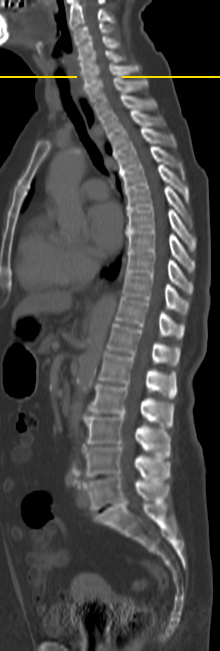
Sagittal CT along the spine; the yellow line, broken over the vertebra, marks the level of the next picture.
The slice is at C6.
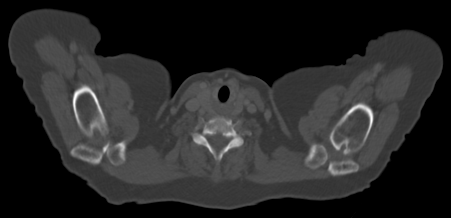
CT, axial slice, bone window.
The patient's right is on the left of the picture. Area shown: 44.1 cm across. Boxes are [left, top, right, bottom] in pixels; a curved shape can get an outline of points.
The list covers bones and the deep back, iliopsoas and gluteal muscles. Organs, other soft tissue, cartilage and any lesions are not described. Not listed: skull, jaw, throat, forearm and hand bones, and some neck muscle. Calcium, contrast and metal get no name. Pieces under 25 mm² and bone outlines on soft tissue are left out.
Labeled structures:
- C6 vertebra: [195, 118, 240, 137] and [197, 141, 242, 160] and [241, 130, 250, 135]
- Part of C7: [192, 133, 206, 141] and [232, 136, 242, 140]
- Left clavicle: [304, 145, 326, 167]
- Right clavicle: [106, 142, 126, 163]
- Left humerus: [329, 102, 373, 156]
- Right humerus: [72, 84, 108, 139]
- Left scapula: [325, 148, 358, 175]
- Right scapula: [72, 137, 109, 164]
- Left deep back muscles (part): [224, 150, 246, 175]
- Right deep back muscles (part): [181, 147, 208, 172]